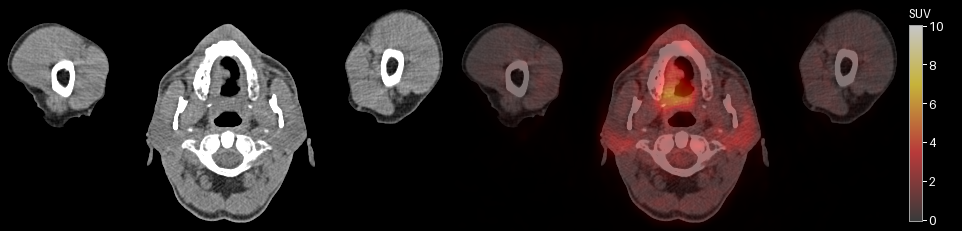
[18F]FDG PET/CT, axial view; CT on the left, PET fused with CT on the right.
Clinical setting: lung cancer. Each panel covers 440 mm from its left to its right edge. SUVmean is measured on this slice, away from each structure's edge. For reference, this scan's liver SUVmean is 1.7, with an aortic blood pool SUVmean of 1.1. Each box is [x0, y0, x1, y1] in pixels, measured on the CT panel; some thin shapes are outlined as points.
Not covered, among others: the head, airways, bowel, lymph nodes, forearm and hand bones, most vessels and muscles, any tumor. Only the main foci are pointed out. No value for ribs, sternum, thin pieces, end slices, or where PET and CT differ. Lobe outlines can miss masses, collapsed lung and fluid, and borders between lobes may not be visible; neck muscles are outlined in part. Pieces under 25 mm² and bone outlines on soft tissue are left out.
Level of the upper cervical spine.
Left humerus [381, 48, 403, 86]: SUVmean about 0.5. Right humerus, [52, 60, 74, 97], SUVmean about 0.4. Cervical vertebrae (parts of two levels) [221, 133, 232, 146] and outline 209,135 217,135 219,141 219,146 209,157 216,167 226,170 237,168 244,161 243,153 236,147 238,135 248,136 256,151 261,149 258,141 268,144 269,149 247,161 249,167 239,174 218,174 207,167 199,155 183,147 189,139 194,141 194,149 199,150 201,141: SUVmean about 2.1.
Increased uptake at the level of the upper neck, over 4 cm in front of the spine, near the midline covers [200, 59, 242, 116] (peak SUV 5.7 in this picture). There is a focus of increased uptake at the level of the upper neck, far left of the midline (peak SUV 3.3 in this picture), at [269, 115, 296, 148]. A focus of increased uptake lies at the level of the upper neck, over 4 cm in front of the spine, near the midline, at [226, 38, 243, 51]; peak SUV 3.2 in this picture. There is a focus of increased uptake at the level of the upper neck, far right of the midline (peak SUV 3.1 in this picture), at [157, 137, 178, 149].